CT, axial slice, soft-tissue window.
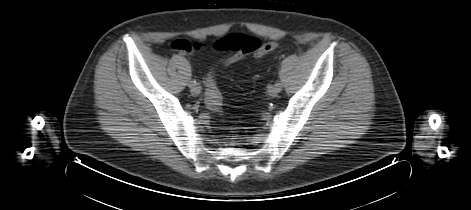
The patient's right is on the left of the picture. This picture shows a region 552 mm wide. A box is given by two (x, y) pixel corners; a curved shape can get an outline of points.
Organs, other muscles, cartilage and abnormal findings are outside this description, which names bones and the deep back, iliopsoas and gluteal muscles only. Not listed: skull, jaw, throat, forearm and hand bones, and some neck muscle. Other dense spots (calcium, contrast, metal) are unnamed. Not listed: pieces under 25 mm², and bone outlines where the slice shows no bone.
Pelvis.
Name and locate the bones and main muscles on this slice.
Structures:
Left iliac bone: outline (333, 43) (329, 85) (312, 105) (289, 146) (277, 157) (274, 136) (280, 116)
Right iliac bone: outline (126, 35) (132, 40) (153, 79) (177, 100) (185, 113) (191, 137) (189, 154) (185, 155) (180, 151) (153, 103) (134, 83) (124, 40)
Sacrum: outline (188, 116) (192, 119) (201, 145) (208, 151) (217, 152) (230, 148) (246, 153) (258, 151) (265, 145) (275, 117) (279, 116) (273, 136) (275, 157) (269, 164) (269, 170) (256, 169) (252, 161) (244, 159) (245, 169) (231, 179) (229, 173) (223, 173) (218, 167) (223, 160) (214, 159) (206, 169) (197, 171) (192, 158) (192, 134)
Left gluteus maximus: outline (355, 118) (363, 118) (366, 122) (363, 131) (355, 138) (317, 154) (289, 170) (276, 171) (278, 165) (313, 134)
Right gluteus maximus: outline (103, 112) (126, 119) (155, 136) (184, 157) (194, 173) (184, 174) (110, 134) (99, 120)
Left gluteus medius: (313, 53)-(370, 126)
Right gluteus medius: outline (105, 57) (111, 59) (114, 77) (123, 93) (158, 122) (162, 131) (151, 129) (128, 114) (108, 110) (99, 104) (95, 90) (96, 70)
Left gluteus minimus: outline (342, 48) (351, 53) (345, 83) (331, 101) (317, 108) (316, 102) (335, 75) (336, 53)
Right gluteus minimus: outline (120, 46) (124, 52) (126, 71) (152, 105) (153, 113) (134, 100) (117, 77) (116, 49)
Left iliopsoas muscle: (278, 39)-(328, 92)
Right iliopsoas muscle: (140, 47)-(190, 93)